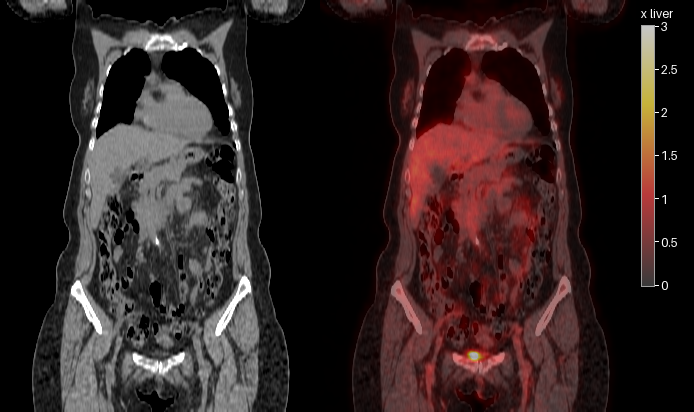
FDG PET/CT, coronal view; left: CT; right: fused PET/CT.
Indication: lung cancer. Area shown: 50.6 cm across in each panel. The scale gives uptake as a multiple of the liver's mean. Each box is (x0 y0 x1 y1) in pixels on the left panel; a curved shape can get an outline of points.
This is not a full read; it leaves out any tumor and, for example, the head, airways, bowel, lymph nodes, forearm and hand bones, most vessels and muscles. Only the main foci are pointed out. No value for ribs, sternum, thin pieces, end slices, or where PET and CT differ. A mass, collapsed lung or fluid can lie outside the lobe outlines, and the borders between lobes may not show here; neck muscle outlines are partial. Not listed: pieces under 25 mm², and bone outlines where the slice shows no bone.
The plane lies in the front part of the trunk.
The bladder is at (158 353 165 358). Gallbladder (109 169 127 193): about 0.3 x liver. The liver is at outline 117,125 132,125 133,128 143,128 144,131 149,131 150,134 171,134 172,137 180,137 181,140 187,140 187,143 179,152 174,152 173,155 166,155 165,158 160,158 159,161 147,161 146,158 139,158 135,164 130,165 128,171 120,171 119,168 111,171 109,177 112,181 112,186 106,194 97,227 92,227 89,214 90,203 92,202 92,172 90,171 90,165 92,164 94,147 99,137 102,137 111,128 116,128, here 0.9 times the whole liver's mean. Middle lobe of the right lung (97 91 140 136): about 0.2 x liver. Upper lobe of the left lung (162 50 228 133): about 0.2 x liver. Upper lobe of the right lung (104 50 149 90): about 0.2 x liver. Pancreas (137 165 179 205): about 0.7 x liver. The stomach with its contents is at (169 147 204 171), about 0.5 x liver. Heart muscle at outline 185,97 201,100 206,108 209,109 212,127 201,139 188,139 187,136 183,136 180,133 175,124 174,109 177,103 180,100 184,100. Right atrium (135 91 149 121): about 0.6 x liver. Left ventricle, (182 103 207 136), about 0.5 x liver. Right ventricle, (145 81 184 136), about 0.7 x liver. Aorta at (149 228 158 246) and (147 75 152 80). Left external iliac artery: (196 328 201 333). The right external iliac artery is at (114 321 120 333). Right femoral artery: (106 365 109 367). Left external iliac or femoral vein at (193 334 204 367). Right external iliac or femoral vein: (112 337 121 364). Left gluteus medius (240 297 256 342): about 0.3 x liver. Right gluteus medius: (65 309 74 333). The left gluteus minimus is at (229 306 242 342), about 0.2 x liver. Right gluteus minimus at (76 303 86 333). Left iliopsoas muscle, outline 234,290 234,299 231,305 228,306 215,325 215,336 220,337 225,346 223,361 220,364 216,364 207,352 202,339 205,321 216,309 219,309 220,306 227,302, about 0.3 x liver. Right iliopsoas muscle (91 303 114 361): about 0.4 x liver. The left iliac bone is at outline 241,278 247,278 250,287 249,292 246,292 245,296 238,300 231,312 231,317 226,321 225,327 222,328 220,333 216,333 219,321 235,299, about 0.5 x liver. The left pubis is at outline 180,353 183,353 182,361 178,361 177,364 172,364 168,370 164,371 164,374 159,374 158,368 160,362 169,362 170,359 179,356, about 0.6 x liver. Right iliac bone outline 76,281 79,281 88,305 91,306 95,317 99,321 100,333 87,317 82,303 71,292: about 0.6 x liver. Right pubis (133 353 157 370): about 0.8 x liver. The sternum is at (147 34 177 52). The right ribs are at (125 50 130 55) and (107 66 110 74) and (100 84 102 96) and (97 103 100 111) and (92 119 97 127) and (89 137 93 149) and (85 169 89 183). Left ribs: (196 50 201 55) and (216 66 219 74) and (222 84 226 96) and (228 106 231 114) and (231 122 236 130) and (235 140 239 149) and (237 169 240 180).
On PET there is increased uptake at (148 353 160 358), in or next to the bladder (peak above the display maximum of 3 x liver).